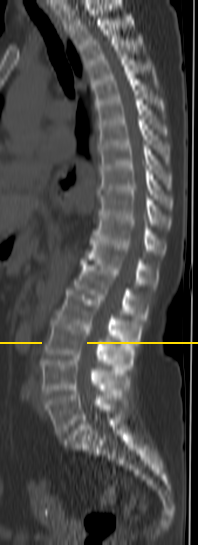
Sagittal CT along the spine; the yellow line, broken over the vertebra, marks the level of the next picture.
The line runs through the body of L3.
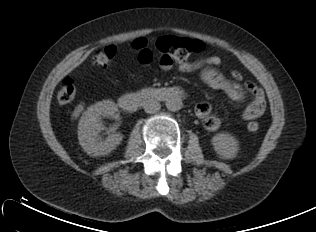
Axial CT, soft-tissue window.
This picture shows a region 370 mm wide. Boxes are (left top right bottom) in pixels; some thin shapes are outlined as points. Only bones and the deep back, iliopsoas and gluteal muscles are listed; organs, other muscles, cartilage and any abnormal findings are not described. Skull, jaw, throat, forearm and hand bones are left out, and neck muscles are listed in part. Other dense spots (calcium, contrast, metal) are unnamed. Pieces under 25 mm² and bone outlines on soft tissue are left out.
| Structure | Location |
|---|---|
| part of L2 | (157 178 168 193) and (150 162 161 171) and (167 163 175 174) |
| L3 vertebra | (122 116 181 173) |
| left deep back muscles | (170 171 219 203) |
| right deep back muscles | (104 168 155 197) |
| left psoas | (186 133 202 161) |
| right psoas | (127 125 141 156) |